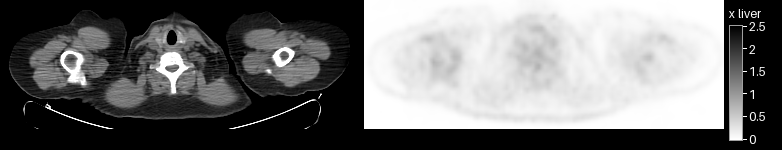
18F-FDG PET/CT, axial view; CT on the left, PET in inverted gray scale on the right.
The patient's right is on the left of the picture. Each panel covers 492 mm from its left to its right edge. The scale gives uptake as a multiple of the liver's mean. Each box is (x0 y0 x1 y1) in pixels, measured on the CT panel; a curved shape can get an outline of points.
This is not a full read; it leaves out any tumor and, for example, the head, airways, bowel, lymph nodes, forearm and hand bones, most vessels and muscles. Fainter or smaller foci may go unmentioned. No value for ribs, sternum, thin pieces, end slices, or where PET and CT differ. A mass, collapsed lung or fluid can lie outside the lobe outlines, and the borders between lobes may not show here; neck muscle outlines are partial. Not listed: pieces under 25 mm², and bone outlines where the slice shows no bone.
Lower neck.
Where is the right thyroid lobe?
At (156 37 161 46).
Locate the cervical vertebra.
Outline 169,53 177,54 184,65 192,64 177,76 174,92 171,92 170,79 162,72 150,67 156,64 159,66 162,56.
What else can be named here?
Left deep back muscles (part): (177 74 193 90); mean uptake 0.4 times the liver's
Left humerus: (273 47 293 66); mean uptake 0.5 times the liver's
Right humerus: (61 50 83 73); mean uptake 0.6 times the liver's
Right deep back muscles (part): (149 74 168 90); mean uptake 0.3 times the liver's
Right scapula: (69 72 84 83)